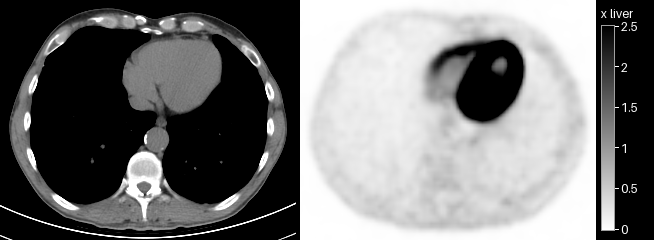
PET/CT with FDG, transverse slice; CT on the left, PET in inverted gray scale on the right.
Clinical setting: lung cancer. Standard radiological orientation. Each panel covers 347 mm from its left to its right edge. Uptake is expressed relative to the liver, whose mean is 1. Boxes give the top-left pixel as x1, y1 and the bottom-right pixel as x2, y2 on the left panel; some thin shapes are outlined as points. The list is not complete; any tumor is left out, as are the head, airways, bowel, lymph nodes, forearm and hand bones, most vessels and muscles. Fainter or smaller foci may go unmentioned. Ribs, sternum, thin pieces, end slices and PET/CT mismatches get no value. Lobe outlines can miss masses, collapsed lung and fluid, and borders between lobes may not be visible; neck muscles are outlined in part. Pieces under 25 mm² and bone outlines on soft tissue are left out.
The slice passes through the chest.
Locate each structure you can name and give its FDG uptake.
The left lower lobe is at x1=163 y1=74 x2=267 y2=203, mean uptake 0.3 times the liver's. Right lower lobe, x1=30 y1=74 x2=155 y2=203, mean uptake 0.2 times the liver's. The right middle lobe is at x1=40 y1=27 x2=148 y2=82, mean uptake 0.2 times the liver's. The left upper lobe is at x1=214 y1=35 x2=257 y2=78, mean uptake 0.2 times the liver's. Myocardium outline 198,41 209,41 219,49 224,64 222,79 203,106 188,113 177,113 163,102 160,85 182,54: above 2.5 times the liver's mean, the top of the scale. The right atrium is at x1=121 y1=64 x2=154 y2=103, mean uptake 1.1 times the liver's. Left ventricle, x1=170 y1=46 x2=217 y2=102, above 2.5 times the liver's mean, the top of the scale. The right ventricle is at x1=135 y1=38 x2=197 y2=85, mean uptake 1.9 times the liver's. Aorta, x1=145 y1=127 x2=168 y2=150, mean uptake 0.5 times the liver's. Inferior vena cava at x1=128 y1=97 x2=149 y2=109. The left deep back muscles are at x1=148 y1=201 x2=198 y2=221, mean uptake 0.5 times the liver's. Right deep back muscles x1=95 y1=199 x2=140 y2=220: mean uptake 0.5 times the liver's. The sternum is at x1=143 y1=28 x2=149 y2=31. Vertebrae (parts of two levels) at x1=127 y1=153 x2=161 y2=195 and x1=130 y1=193 x2=150 y2=219. Right ribs at x1=46 y1=41 x2=55 y2=53 and x1=29 y1=76 x2=36 y2=93 and x1=25 y1=113 x2=29 y2=130 and x1=27 y1=148 x2=35 y2=169 and x1=115 y1=179 x2=126 y2=195 and x1=52 y1=194 x2=77 y2=209. Left ribs: x1=248 y1=51 x2=259 y2=66 and x1=265 y1=83 x2=273 y2=99 and x1=267 y1=119 x2=273 y2=134 and x1=259 y1=152 x2=267 y2=170 and x1=162 y1=180 x2=169 y2=189 and x1=214 y1=194 x2=238 y2=209.